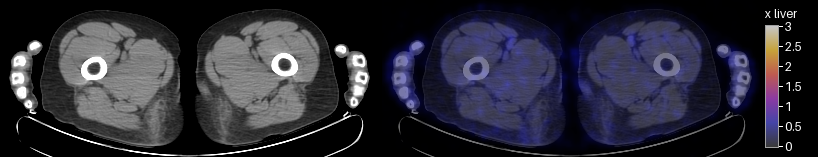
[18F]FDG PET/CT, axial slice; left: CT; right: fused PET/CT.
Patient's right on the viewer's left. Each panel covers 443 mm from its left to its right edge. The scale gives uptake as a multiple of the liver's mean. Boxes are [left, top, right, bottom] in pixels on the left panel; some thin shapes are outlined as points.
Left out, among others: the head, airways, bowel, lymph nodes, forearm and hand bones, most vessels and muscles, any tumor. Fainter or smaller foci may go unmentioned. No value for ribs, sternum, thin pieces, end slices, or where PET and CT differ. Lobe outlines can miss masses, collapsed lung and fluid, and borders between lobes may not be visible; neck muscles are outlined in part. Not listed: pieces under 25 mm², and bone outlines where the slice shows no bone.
Upper thighs.
The left gluteus maximus is at [252, 86, 301, 126], mean uptake 0.2 times the liver's. The right gluteus maximus is at [78, 89, 137, 127], mean uptake 0.2 times the liver's. Left femur [271, 53, 297, 76]: mean uptake 0.2 times the liver's. Right femur, [81, 56, 106, 79], mean uptake 0.3 times the liver's.